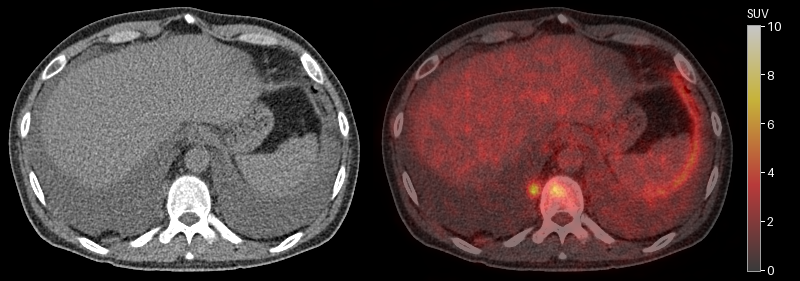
18F-FDG PET/CT, axial view; left: CT; right: fused PET/CT.
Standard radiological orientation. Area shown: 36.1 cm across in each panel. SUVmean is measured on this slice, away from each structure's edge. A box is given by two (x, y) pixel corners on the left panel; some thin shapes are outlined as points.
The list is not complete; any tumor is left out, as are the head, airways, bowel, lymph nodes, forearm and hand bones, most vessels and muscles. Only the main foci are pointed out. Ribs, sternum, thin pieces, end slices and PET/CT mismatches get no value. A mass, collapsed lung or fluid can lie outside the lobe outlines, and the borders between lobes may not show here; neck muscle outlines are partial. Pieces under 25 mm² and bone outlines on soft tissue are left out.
Abdomen.
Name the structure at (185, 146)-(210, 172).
Aorta, SUVmean 2.1.
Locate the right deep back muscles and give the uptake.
At (137, 236)-(184, 258); SUVmean 0.5.
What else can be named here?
Vertebra: (160, 176)-(215, 243); SUVmean 2.5 outside the focus
Stomach: (222, 99)-(273, 153); SUVmean 1.8
Inferior vena cava: (152, 123)-(173, 141); SUVmean 1.6
Right ribs: (43, 56)-(65, 78) and (21, 113)-(30, 135) and (29, 171)-(44, 202) and (131, 227)-(160, 246) and (78, 237)-(107, 253)
Liver: (41, 34)-(259, 193); SUVmean 2.1
Left ribs: (300, 53)-(321, 81) and (339, 111)-(347, 135) and (332, 166)-(344, 196) and (209, 215)-(241, 242) and (271, 233)-(302, 250)
Spleen: (237, 133)-(318, 195); SUVmean 2.3
Left deep back muscles: (194, 237)-(247, 259); SUVmean 0.8
Focal uptake in the spine, at (175, 181)-(193, 198): peak SUV 6.2 in this picture.
There is also increased uptake at (155, 182)-(167, 196), (314, 141)-(323, 168) and (300, 172)-(313, 186) (brightest of these: peak SUV 7.4 in this picture).